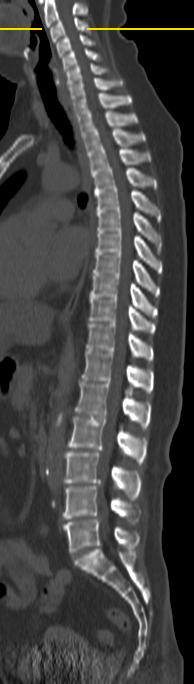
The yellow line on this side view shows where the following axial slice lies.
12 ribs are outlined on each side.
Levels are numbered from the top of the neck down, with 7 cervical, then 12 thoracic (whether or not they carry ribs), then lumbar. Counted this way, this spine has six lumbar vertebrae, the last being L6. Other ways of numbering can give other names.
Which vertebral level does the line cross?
Level: C3.
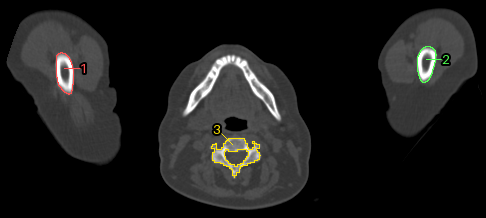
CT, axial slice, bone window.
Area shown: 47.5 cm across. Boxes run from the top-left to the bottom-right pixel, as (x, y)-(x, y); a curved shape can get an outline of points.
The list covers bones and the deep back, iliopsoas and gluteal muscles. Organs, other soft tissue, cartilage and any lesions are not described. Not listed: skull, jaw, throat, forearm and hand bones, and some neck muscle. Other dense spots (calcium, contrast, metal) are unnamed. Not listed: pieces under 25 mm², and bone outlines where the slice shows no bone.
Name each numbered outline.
1: right humerus
2: left humerus
3: C3 vertebra